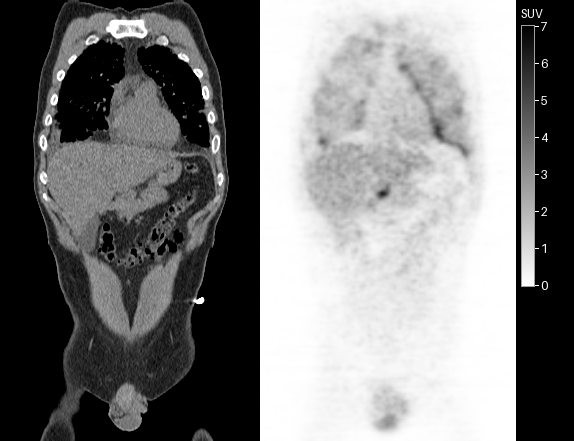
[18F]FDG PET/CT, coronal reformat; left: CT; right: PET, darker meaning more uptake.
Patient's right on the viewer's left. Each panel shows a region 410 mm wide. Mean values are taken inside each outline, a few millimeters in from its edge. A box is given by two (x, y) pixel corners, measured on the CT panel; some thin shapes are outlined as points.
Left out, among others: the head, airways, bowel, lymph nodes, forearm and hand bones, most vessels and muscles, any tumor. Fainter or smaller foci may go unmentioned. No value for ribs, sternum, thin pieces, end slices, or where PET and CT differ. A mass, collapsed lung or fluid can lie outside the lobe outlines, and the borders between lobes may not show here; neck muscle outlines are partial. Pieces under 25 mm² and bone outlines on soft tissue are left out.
The plane lies in the front part of the trunk.
Gallbladder (80, 214)-(98, 249): SUVmean 1.2. Liver (46, 141)-(176, 235): SUVmean 2.2. Right upper lobe (65, 47)-(122, 80): SUVmean 1.6. The pancreas is at (118, 188)-(166, 219), SUVmean 1.6. Stomach (145, 158)-(181, 192) and (137, 193)-(140, 198): SUVmean 1.3. The myocardium is at (146, 105)-(179, 145), SUVmean 1.9. The right atrium is at (109, 83)-(122, 132), SUVmean 1.3. Left ventricle (155, 113)-(175, 142): SUVmean 2.1. Right ventricle, (119, 83)-(158, 145), SUVmean 1.7. The pulmonary artery is at (145, 81)-(152, 83). Sternum: (109, 19)-(146, 38). Right ribs at (86, 36)-(96, 44) and (68, 56)-(75, 63) and (57, 71)-(63, 80) and (50, 96)-(56, 104) and (45, 114)-(50, 125) and (40, 137)-(45, 149) and (40, 173)-(45, 183) and (43, 193)-(45, 198). The left ribs are at (161, 38)-(167, 44) and (178, 54)-(188, 61) and (193, 69)-(202, 78) and (202, 86)-(207, 98) and (208, 113)-(214, 123) and (212, 135)-(218, 151) and (218, 173)-(221, 183).
Focal uptake in the chest, left of the midline, at (139, 64)-(154, 78): peak SUV 4.0 in this picture.
Further areas of uptake in the abdomen or pelvis: (117, 190)-(126, 196); peak SUV 6.0 in this picture.